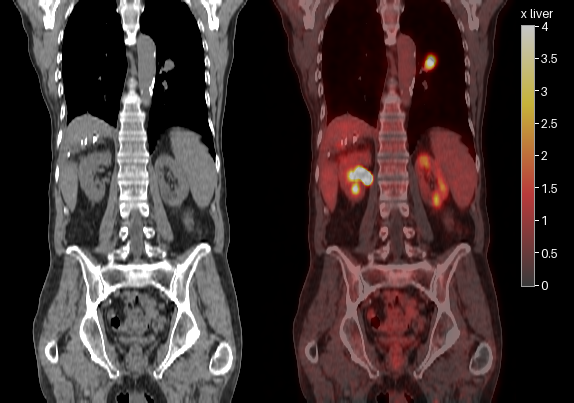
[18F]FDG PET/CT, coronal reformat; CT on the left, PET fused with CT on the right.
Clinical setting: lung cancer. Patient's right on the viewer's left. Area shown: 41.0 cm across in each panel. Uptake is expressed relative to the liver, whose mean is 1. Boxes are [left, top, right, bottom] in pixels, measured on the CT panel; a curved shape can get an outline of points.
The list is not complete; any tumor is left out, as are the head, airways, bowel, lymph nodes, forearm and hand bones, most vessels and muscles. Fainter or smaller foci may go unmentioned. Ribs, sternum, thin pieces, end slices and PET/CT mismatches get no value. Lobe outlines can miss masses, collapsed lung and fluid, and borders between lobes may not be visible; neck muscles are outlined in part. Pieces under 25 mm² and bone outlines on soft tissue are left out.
The plane lies in the back part of the trunk.
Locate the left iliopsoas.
At [179, 253, 186, 261].
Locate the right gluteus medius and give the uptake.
At [48, 256, 79, 336]; mean uptake 0.3 times the liver's.
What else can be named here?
Right lower lobe: [63, 44, 126, 127]; mean uptake 0.3 times the liver's
Right femur: [45, 341, 57, 361]; mean uptake 0.2 times the liver's
Right psoas: [99, 175, 116, 252]; mean uptake 0.3 times the liver's
Left scapula: [200, 0, 219, 30]; mean uptake 0.3 times the liver's
Left femur: [210, 344, 232, 374]; mean uptake 0.1 times the liver's
Left ilium, acetabulum and ischium: outline 200,244 207,244 209,252 199,259 195,271 188,281 188,308 198,328 198,336 188,349 180,352 173,361 169,362 161,377 154,377 154,369 160,366 161,362 166,358 170,346 170,337 178,315 177,303 174,299 171,299 177,266 182,266 183,262 187,261 191,253; mean uptake 0.4 times the liver's
Right kidney: [78, 150, 110, 202]; mean uptake 1.4 times the liver's
Left kidney: [154, 153, 188, 205]; mean uptake 1.5 times the liver's
Aorta: [137, 34, 156, 105]; mean uptake 0.7 times the liver's
Liver: [65, 116, 110, 149] and [60, 162, 77, 211]; here 1.0 times the whole liver's mean
Right scapula: [39, 0, 60, 27]; mean uptake 0.4 times the liver's
Right gluteus minimus: [80, 297, 83, 308] and [73, 325, 76, 330]
Sacrum: [99, 259, 175, 296]; mean uptake 0.6 times the liver's
Right upper lobe: [63, 0, 123, 55]; mean uptake 0.2 times the liver's
Left psoas: outline 151,169 164,215 169,225 169,240 165,240 165,237 162,236 154,218 154,203 150,190; mean uptake 0.2 times the liver's
Left gluteus minimus: outline 192,291 194,291 200,315 207,325 209,336 206,336 193,315 191,305
Left lower lobe: [148, 47, 214, 158]; mean uptake 0.2 times the liver's
Left upper lobe: [140, 0, 203, 65]; mean uptake 0.2 times the liver's
Right ilium, acetabulum and ischium: outline 67,247 77,247 89,259 92,266 98,266 98,277 103,299 100,299 97,303 96,318 102,334 105,355 110,365 117,369 117,377 110,377 106,368 99,365 98,361 93,361 91,353 81,340 80,325 86,315 87,287 80,262 74,255 69,255; mean uptake 0.5 times the liver's
Left gluteus maximus: [200, 384, 217, 402]; mean uptake 0.2 times the liver's
Left ribs: [185, 0, 190, 5] and [197, 22, 203, 30] and [203, 41, 207, 49] and [205, 56, 209, 65] and [205, 72, 209, 83] and [206, 94, 209, 105] and [208, 119, 213, 133] and [216, 156, 218, 171]
Left gluteus medius: [195, 256, 229, 340]; mean uptake 0.3 times the liver's
Right gluteus maximus: [48, 366, 71, 402] and [45, 306, 53, 330]; mean uptake 0.3 times the liver's
Right ribs: [65, 6, 72, 18] and [58, 31, 62, 43] and [57, 53, 60, 61] and [56, 72, 60, 80] and [59, 84, 62, 96] and [61, 106, 63, 118] and [57, 131, 60, 146] and [56, 166, 58, 180] and [64, 206, 66, 211]
Spleen: [170, 128, 216, 208]; mean uptake 0.8 times the liver's
Vertebrae (parts of 13 levels): [119, 0, 140, 11] and [121, 9, 139, 27] and [124, 28, 137, 40] and [127, 41, 132, 43] and [126, 91, 138, 99] and [121, 100, 142, 115] and [119, 119, 145, 133] and [118, 137, 147, 155] and [118, 159, 147, 177] and [118, 181, 147, 199] and [120, 203, 148, 218] and [119, 228, 127, 240] and [143, 228, 154, 236] and [108, 244, 128, 258] and [145, 244, 164, 258]; mean uptake 0.7 times the liver's
Increased uptake in or close to the left kidney lies at [162, 156, 166, 165], [173, 194, 178, 205] and [181, 184, 183, 190]; brightest of these: peak uptake 2.9 times the liver's mean. On PET there is increased uptake at [87, 166, 112, 193], in or next to the right kidney (peak above 4 times the liver's mean, the top of the scale).
A focus of increased uptake lies in the left lung field, in or next to the left lower lobe, at [163, 53, 177, 71]; peak above 4 times the liver's mean, the top of the scale.